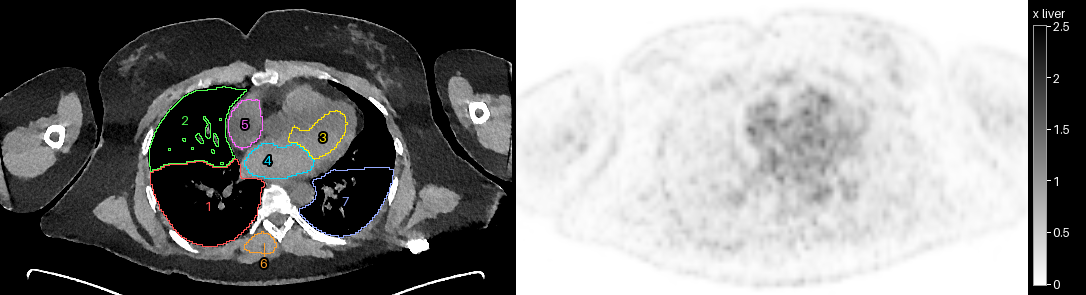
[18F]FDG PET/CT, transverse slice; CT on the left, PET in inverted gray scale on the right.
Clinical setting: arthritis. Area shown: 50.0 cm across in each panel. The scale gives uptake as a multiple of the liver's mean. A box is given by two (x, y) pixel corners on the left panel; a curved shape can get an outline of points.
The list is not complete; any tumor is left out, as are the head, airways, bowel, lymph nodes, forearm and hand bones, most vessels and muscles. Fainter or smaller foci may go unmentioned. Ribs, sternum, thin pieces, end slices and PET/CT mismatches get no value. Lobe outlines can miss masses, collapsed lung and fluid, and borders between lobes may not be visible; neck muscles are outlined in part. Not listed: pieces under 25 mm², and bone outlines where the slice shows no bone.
Thoracic level.
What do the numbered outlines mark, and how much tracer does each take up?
1: lower lobe of the right lung
2: middle lobe of the right lung
3: left ventricle, about 0.8 x liver
4: left atrium, about 0.8 x liver
5: right atrium, about 0.9 x liver
6: right paraspinal muscles, about 0.2 x liver
7: lower lobe of the left lung
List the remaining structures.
Upper lobe of the left lung: (335, 83)-(394, 169); about 0.2 x liver
Upper lobe of the right lung: (199, 86)-(221, 89)
Heart muscle: outline (338, 100) (353, 107) (357, 117) (356, 133) (339, 158) (321, 166) (315, 159) (334, 150) (345, 135) (348, 124) (345, 114) (337, 109) (329, 110) (308, 129) (295, 126) (294, 120) (323, 103); about 0.7 x liver
Right ventricle: (277, 85)-(327, 119); about 0.8 x liver
Aorta: (292, 182)-(314, 204) and (267, 121)-(280, 132); about 0.9 x liver
Left paraspinal muscles: (284, 230)-(316, 252); about 0.2 x liver
Left humerus: (470, 101)-(490, 123); about 0.3 x liver
Right humerus: (43, 124)-(65, 148); about 0.4 x liver
Sternum: (252, 70)-(277, 84)
Vertebrae (parts of two levels): (262, 187)-(287, 214) and (284, 216)-(294, 226) and (264, 219)-(274, 227) and (267, 227)-(284, 241)
Right ribs: (143, 130)-(153, 155) and (147, 187)-(156, 212) and (246, 209)-(263, 236) and (171, 231)-(199, 252)
Left ribs: (318, 73)-(339, 82) and (371, 99)-(387, 115) and (395, 139)-(402, 155) and (388, 179)-(397, 206) and outline (294, 208) (308, 225) (319, 233) (337, 240) (336, 243) (317, 239) (309, 234) (293, 218) (292, 211)